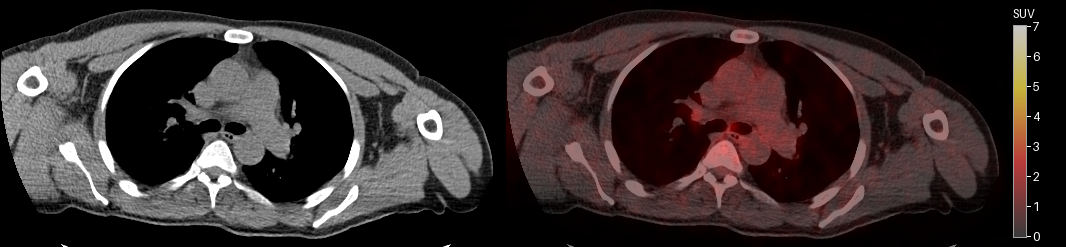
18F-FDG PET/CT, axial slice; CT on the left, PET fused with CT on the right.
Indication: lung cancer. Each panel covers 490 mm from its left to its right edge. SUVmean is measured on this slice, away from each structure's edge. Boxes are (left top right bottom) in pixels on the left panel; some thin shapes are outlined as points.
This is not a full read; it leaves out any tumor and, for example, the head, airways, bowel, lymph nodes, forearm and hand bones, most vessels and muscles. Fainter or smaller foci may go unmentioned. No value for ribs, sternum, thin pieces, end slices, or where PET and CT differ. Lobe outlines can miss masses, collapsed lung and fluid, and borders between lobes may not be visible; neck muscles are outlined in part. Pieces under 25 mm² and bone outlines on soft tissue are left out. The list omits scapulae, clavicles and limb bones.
Thoracic level.
Structures:
Left lower lobe: (244 152 331 200); SUVmean 0.5
Right lower lobe: outline 200,138 202,145 188,167 163,182 151,185 141,182 124,168 162,160; SUVmean 0.5
Left upper lobe: (254 41 351 176); SUVmean 0.4
Right upper lobe: (106 38 236 167); SUVmean 0.4
Aorta: (212 60 248 99) and (234 134 263 165); SUVmean 1.2
Pulmonary artery: (223 72 285 153); SUVmean 1.2
Left deep back muscles: (218 189 250 214); SUVmean 0.5
Right deep back muscles: (175 186 208 210); SUVmean 0.5
Sternum: (224 29 252 42)
Vertebrae (parts of two levels): (198 140 234 171) and (198 174 208 181) and (218 177 229 181) and (199 179 229 205); SUVmean 1.6
Right ribs: outline 146,46 150,46 119,75 101,110 104,94 115,72 129,58 and (100 143 114 171) and (169 162 199 187) and (120 181 145 196)
Left ribs: (311 54 347 94) and (345 143 357 177) and (234 180 256 198) and (303 189 331 207)